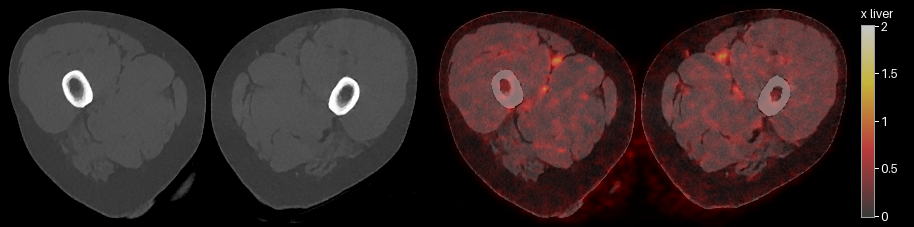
FDG PET/CT, axial view (bone window); CT on the left, PET fused with CT on the right.
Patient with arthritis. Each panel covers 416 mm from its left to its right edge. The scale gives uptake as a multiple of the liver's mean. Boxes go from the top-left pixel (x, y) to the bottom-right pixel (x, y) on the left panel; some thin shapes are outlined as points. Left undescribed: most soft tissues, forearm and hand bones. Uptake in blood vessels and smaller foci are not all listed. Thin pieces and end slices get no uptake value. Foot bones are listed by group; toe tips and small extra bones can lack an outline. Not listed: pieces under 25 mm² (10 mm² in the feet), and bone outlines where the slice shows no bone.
Thigh level.
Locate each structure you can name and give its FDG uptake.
Left gluteus maximus: (330, 142) to (341, 153). The left femur is at (327, 75) to (360, 115), about 0.2 x liver. Right femur (62, 69) to (93, 108): about 0.3 x liver.